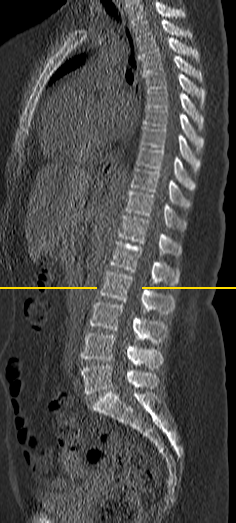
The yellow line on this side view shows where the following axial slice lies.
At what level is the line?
The slice is at L2.
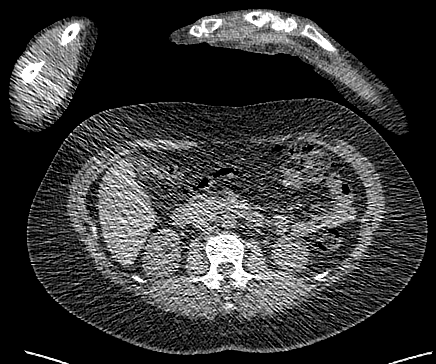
Axial CT, soft-tissue window.
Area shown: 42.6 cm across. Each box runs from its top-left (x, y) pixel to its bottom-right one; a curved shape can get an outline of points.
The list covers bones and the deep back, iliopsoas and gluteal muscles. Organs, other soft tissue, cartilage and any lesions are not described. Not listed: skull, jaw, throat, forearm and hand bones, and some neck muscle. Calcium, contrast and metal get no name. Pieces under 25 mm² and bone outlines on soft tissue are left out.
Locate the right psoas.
At (187, 242) to (204, 272).
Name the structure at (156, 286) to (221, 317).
Right deep back muscles.
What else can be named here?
Right 12th rib: (133, 276) to (143, 281)
Left 12th rib: (314, 272) to (326, 278)
Left deep back muscles: (234, 279) to (295, 315)
Left psoas: (247, 239) to (264, 269)
L2 vertebra: (194, 235) to (255, 288)
Part of L1: (214, 282) to (220, 288)